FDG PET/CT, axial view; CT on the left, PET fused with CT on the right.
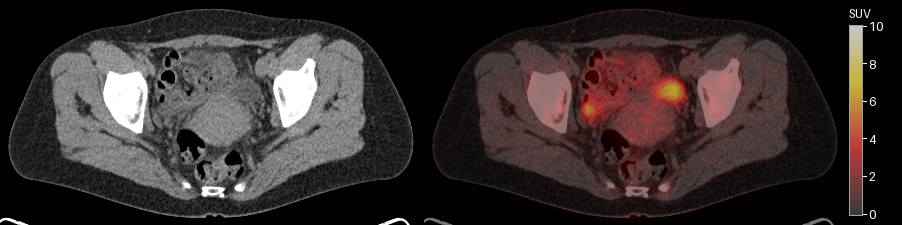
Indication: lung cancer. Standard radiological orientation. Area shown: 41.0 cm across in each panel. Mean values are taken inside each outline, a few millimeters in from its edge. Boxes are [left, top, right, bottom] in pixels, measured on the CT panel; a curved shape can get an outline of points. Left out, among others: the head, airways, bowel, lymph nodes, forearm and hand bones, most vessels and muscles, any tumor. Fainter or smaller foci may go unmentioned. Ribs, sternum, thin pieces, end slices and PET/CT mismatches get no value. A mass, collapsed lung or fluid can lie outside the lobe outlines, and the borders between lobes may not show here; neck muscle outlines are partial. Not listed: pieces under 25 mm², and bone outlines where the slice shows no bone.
Pelvis.
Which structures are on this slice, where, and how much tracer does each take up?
Urinary bladder [224, 79, 259, 98]: peak SUV 7.3 in this picture. The left external iliac or femoral artery is at [267, 52, 274, 60]. The right external iliac or femoral artery is at [137, 53, 145, 60]. The left external iliac or femoral vein is at [255, 56, 268, 77]. The right external iliac or femoral vein is at [144, 59, 154, 74]. Left gluteus maximus [250, 122, 360, 192]: SUVmean 0.5. Right gluteus maximus, outline 63,121 76,129 99,133 145,153 179,182 186,195 170,194 70,157 61,143 60,125, SUVmean 0.5. Left gluteus medius [312, 56, 360, 126]: SUVmean 0.5. The right gluteus medius is at [53, 72, 89, 128], SUVmean 0.6. The left gluteus minimus is at outline 324,56 329,58 328,71 333,78 333,89 322,109 306,120 317,95 320,62, SUVmean 0.7. Right gluteus minimus, [80, 73, 114, 123], SUVmean 0.7. The left iliopsoas is at [272, 38, 317, 69], SUVmean 0.5. The right iliopsoas is at [95, 44, 142, 72], SUVmean 0.6. The left ilium and acetabulum are at [273, 59, 316, 126], SUVmean 1.6. Right ilium and acetabulum, [104, 72, 146, 132], SUVmean 1.3. Coccyx or lowest sacrum at [203, 187, 223, 195] and [235, 184, 243, 191] and [183, 182, 189, 188].
There is increased uptake at [159, 102, 170, 115] (peak SUV 6.1 in this picture).